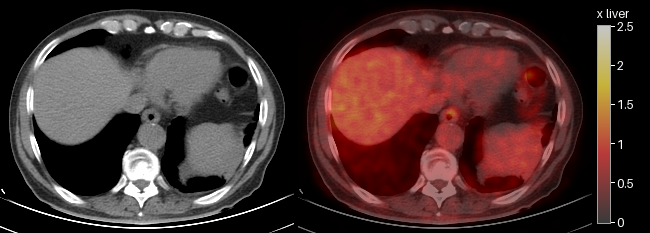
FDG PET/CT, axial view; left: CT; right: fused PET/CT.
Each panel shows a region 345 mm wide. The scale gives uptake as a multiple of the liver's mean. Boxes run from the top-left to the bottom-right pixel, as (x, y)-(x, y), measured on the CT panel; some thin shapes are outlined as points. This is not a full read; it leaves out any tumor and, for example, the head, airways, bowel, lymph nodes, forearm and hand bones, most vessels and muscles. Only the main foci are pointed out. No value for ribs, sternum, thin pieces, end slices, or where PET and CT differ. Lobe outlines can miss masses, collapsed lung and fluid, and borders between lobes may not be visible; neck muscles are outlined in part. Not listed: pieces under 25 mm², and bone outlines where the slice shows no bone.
Lower chest and upper abdomen.
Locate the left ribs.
At (216, 36)-(221, 39) and (249, 61)-(261, 85) and (259, 101)-(266, 124) and (244, 142)-(254, 166) and (157, 177)-(164, 185) and outline (225, 187) (230, 187) (219, 198) (212, 202) (194, 202) (195, 200) (211, 195).
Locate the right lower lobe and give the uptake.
At (34, 114)-(138, 195); mean uptake 0.5 times the liver's.
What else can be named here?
Right ventricle: (140, 45)-(203, 93); mean uptake 0.6 times the liver's
Vertebrae (parts of two levels): (138, 150)-(155, 159) and (128, 163)-(157, 180) and (144, 182)-(155, 190) and (126, 183)-(138, 191) and outline (125, 189) (140, 194) (153, 190) (156, 190) (157, 193) (147, 197) (140, 205) (135, 197) (124, 192)
Myocardium: (167, 50)-(223, 109); mean uptake 0.5 times the liver's
Spleen: (188, 123)-(234, 172); mean uptake 0.7 times the liver's
Right deep back muscles: (101, 197)-(137, 214); mean uptake 0.4 times the liver's
Liver: (34, 47)-(133, 144); mean uptake on this slice 1.0 times the whole liver's mean
Left ventricle: (186, 58)-(213, 89)
Inferior vena cava: (121, 93)-(146, 113); mean uptake 0.7 times the liver's
Aorta: (138, 123)-(165, 149); mean uptake 0.7 times the liver's
Left deep back muscles: (145, 198)-(184, 214); mean uptake 0.4 times the liver's
Right atrium: (135, 78)-(154, 98)
Left lower lobe: outline (177, 117) (184, 120) (180, 169) (188, 178) (221, 174) (224, 179) (221, 185) (211, 190) (184, 192) (168, 182) (161, 161) (166, 151) (167, 129) and (245, 122)-(256, 135); mean uptake 0.4 times the liver's
Right ribs: (35, 41)-(54, 67) and (27, 88)-(32, 112) and (31, 136)-(40, 161) and (113, 175)-(126, 191) and (55, 187)-(82, 203)
Right middle lobe: outline (93, 29) (101, 29) (107, 34) (100, 41) (70, 46) (60, 52) (49, 54) (63, 42)